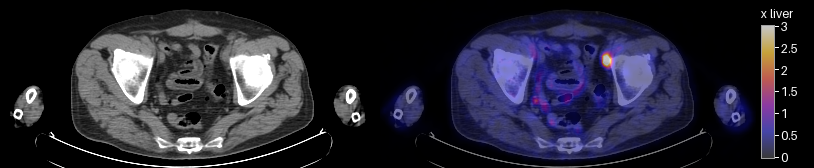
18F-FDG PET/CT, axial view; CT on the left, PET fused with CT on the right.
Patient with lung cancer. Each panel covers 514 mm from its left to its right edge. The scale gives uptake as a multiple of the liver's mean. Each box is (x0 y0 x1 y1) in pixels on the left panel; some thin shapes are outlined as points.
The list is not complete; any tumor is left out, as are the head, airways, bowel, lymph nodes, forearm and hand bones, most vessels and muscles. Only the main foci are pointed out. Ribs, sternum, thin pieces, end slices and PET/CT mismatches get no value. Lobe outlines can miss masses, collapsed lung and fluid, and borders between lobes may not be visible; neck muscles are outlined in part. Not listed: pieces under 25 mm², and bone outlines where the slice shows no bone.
Pelvis.
| Structure | Location | Uptake |
|---|---|---|
| left external iliac or femoral artery | (235 38 244 44) | - |
| right external iliac or femoral artery | (142 37 149 43) | - |
| left external iliac or femoral vein | (225 43 237 56) | - |
| right external iliac or femoral vein | (148 42 154 53) | - |
| left gluteus maximus | outline 294,104 297,104 295,113 275,127 234,146 225,146 225,141 245,121 | about 0.2 x liver |
| right gluteus maximus | (89 104 156 149) | about 0.3 x liver |
| left gluteus medius | outline 293,67 298,69 298,102 254,111 257,106 266,103 282,89 | about 0.2 x liver |
| right gluteus medius | (77 63 110 105) | about 0.3 x liver |
| left gluteus minimus | outline 283,62 288,64 284,77 268,97 258,102 | about 0.3 x liver |
| right gluteus minimus | outline 98,57 103,61 124,98 113,93 97,75 96,60 | about 0.3 x liver |
| left iliopsoas muscle | (238 39 278 54) | about 0.3 x liver |
| right iliopsoas muscle | (104 35 147 55) | about 0.3 x liver |
| left iliac bone and acetabulum | (230 55 272 105) | about 0.4 x liver |
| right iliac bone and acetabulum | (113 49 152 103) | about 0.6 x liver |
| sacrum | (156 137 222 153) | - |
| left femur | (248 68 254 73) | - |
There is also increased uptake at (222 54 230 66) (peak above the display maximum of 3 x liver).